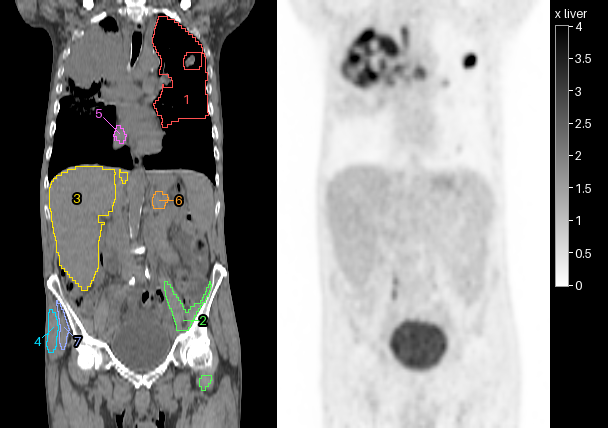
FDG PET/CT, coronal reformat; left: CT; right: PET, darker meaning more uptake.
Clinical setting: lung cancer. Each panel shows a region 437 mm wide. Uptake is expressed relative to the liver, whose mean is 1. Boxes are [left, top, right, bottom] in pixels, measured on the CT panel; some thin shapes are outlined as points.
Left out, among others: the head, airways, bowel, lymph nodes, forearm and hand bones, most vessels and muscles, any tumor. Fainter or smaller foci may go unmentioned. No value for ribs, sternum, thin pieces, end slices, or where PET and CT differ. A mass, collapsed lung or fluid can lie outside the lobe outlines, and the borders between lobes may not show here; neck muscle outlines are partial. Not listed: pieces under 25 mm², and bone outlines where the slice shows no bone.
The plane lies in the middle of the trunk.
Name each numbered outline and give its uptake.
1: left upper lobe, mean uptake 0.2 times the liver's
2: left iliopsoas, mean uptake 0.4 times the liver's
3: liver, mean uptake on this slice 1.0 times the whole liver's mean
4: right gluteus medius, mean uptake 0.3 times the liver's
5: right atrium
6: pancreas, mean uptake 0.9 times the liver's
7: right gluteus minimus, mean uptake 0.4 times the liver's
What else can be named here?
Urinary bladder: [111, 325, 169, 371]; peak uptake 3.2 times the liver's mean
Gallbladder: [99, 241, 101, 249]
Left lower lobe: [144, 116, 214, 183]; mean uptake 0.2 times the liver's
Right lower lobe: [48, 106, 131, 180]; mean uptake 0.2 times the liver's
Spleen: [180, 172, 213, 230]; mean uptake 0.9 times the liver's
Stomach: [149, 172, 174, 190]; mean uptake 1.2 times the liver's
Myocardium: [138, 125, 164, 152]
Left atrium: [118, 103, 153, 143]; mean uptake 0.8 times the liver's
Left ventricle: [141, 131, 156, 146]
Aorta: [129, 166, 144, 236] and [139, 53, 159, 71]; mean uptake 0.9 times the liver's
Left common iliac artery: [145, 269, 151, 277]
Right iliac artery: [124, 278, 134, 290]
Right external iliac artery: [105, 331, 109, 333]
Left iliac vein: [138, 272, 144, 283]
Left external iliac vein: [171, 328, 175, 336]
Right common iliac vein: [123, 275, 130, 280]
Right external iliac vein: [105, 334, 108, 340]
Inferior vena cava: [112, 169, 131, 258] and [114, 141, 121, 146]; mean uptake 0.9 times the liver's
Pulmonary artery: [108, 78, 156, 99]; mean uptake 0.8 times the liver's
Left gluteus medius: [218, 281, 235, 349]; mean uptake 0.3 times the liver's
Left gluteus minimus: [210, 300, 224, 352]; mean uptake 0.3 times the liver's
Right iliopsoas: [70, 300, 106, 340] and [72, 372, 87, 386]; mean uptake 0.5 times the liver's
Left hip bone: outline 214,266 221,266 226,274 216,287 208,309 208,318 206,319 208,343 195,343 186,356 185,365 173,365 173,362 169,361 159,377 156,377 150,386 145,386 143,375 158,369 171,352 176,337 179,334 185,334 194,324 198,312 201,311 211,293; mean uptake 0.6 times the liver's
Right ilium, acetabulum and superior pubic ramus: outline 51,275 56,275 58,278 60,293 65,302 68,303 71,311 74,312 85,333 92,337 93,341 101,341 102,344 106,344 114,358 120,362 124,369 129,369 135,375 140,375 142,381 140,386 135,386 131,380 120,374 116,368 95,368 94,359 76,349 67,312 48,286; mean uptake 0.6 times the liver's
Left clavicle: [181, 0, 189, 8]
Right clavicle: [84, 0, 92, 8]
Left femur: [187, 344, 212, 368]; mean uptake 0.3 times the liver's
Right femur: [78, 353, 93, 371]
Vertebrae (parts of three levels): [124, 0, 145, 5] and [127, 6, 144, 21] and [138, 247, 143, 252]; mean uptake 0.8 times the liver's
Right ribs: [120, 6, 124, 15] and [91, 12, 104, 21] and [72, 31, 82, 40] and [64, 50, 69, 58] and [59, 69, 63, 77] and [56, 84, 60, 93] and [54, 103, 58, 115] and [50, 122, 55, 133] and [46, 147, 51, 158] and [45, 175, 47, 186] and [45, 206, 49, 218]
Left ribs: [146, 6, 159, 15] and [163, 9, 179, 21] and [190, 31, 199, 36] and [203, 50, 209, 55] and [207, 66, 211, 77] and [206, 84, 211, 93] and [208, 103, 212, 115] and [212, 125, 217, 140] and [214, 147, 218, 158] and [215, 175, 218, 183] and [216, 203, 219, 215]
Increased uptake in the chest, right of the midline covers [63, 25, 150, 90] (peak above 4 times the liver's mean, the top of the scale). A focus of increased uptake lies in the left lung field, in or next to the left upper lobe, at [185, 53, 200, 68]; peak above 4 times the liver's mean, the top of the scale.